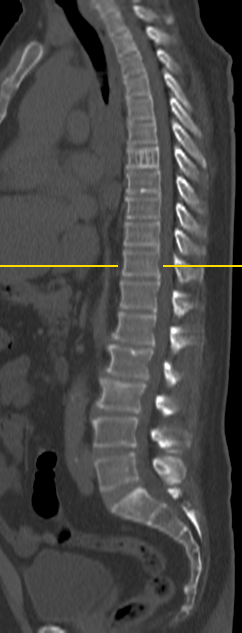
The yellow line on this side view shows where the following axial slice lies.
Level: T11.
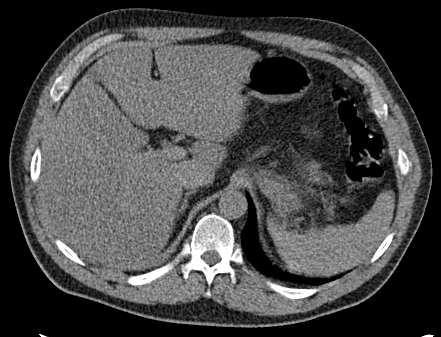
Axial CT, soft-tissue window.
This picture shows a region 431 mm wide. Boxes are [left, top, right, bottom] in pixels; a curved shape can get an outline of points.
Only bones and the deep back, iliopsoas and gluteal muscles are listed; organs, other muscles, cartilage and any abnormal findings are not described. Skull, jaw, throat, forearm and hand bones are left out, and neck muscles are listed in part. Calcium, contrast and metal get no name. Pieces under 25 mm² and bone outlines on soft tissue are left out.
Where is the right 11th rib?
Outline 171,264 170,269 147,282 141,284 130,284 128,282 128,278 148,274 and [182, 246, 189, 254].
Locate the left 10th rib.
At [372, 234, 392, 261].
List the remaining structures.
Right 8th rib: [50, 82, 62, 99]
Left 11th rib: [269, 284, 317, 297] and [232, 250, 241, 262]
Left 9th rib: [398, 149, 408, 173]
Right deep back muscles: [136, 274, 203, 299]
Right 9th rib: [32, 148, 40, 179]
Left deep back muscles: [215, 277, 283, 311]
T11 vertebra: [184, 215, 234, 285]
Left 8th rib: [375, 105, 386, 114]
Right 10th rib: [56, 240, 83, 264]